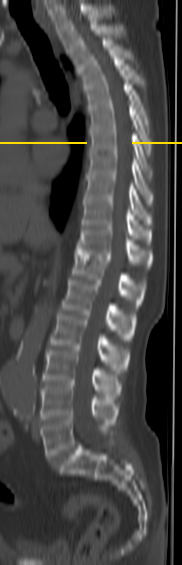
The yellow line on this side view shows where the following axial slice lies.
The slice is at T7.
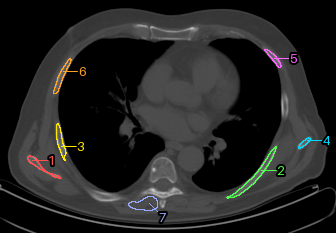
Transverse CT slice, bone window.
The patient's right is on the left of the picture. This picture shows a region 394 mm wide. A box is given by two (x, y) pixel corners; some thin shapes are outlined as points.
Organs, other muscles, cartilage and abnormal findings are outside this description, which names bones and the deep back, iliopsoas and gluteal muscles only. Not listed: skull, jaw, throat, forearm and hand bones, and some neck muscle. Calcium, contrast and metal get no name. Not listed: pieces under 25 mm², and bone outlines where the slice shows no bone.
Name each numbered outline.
1: right scapula
2: left 7th rib
3: right 6th rib
4: left scapula
5: left 5th rib
6: right 5th rib
7: right deep back muscles
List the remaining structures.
Part of T6: (160, 199)-(165, 207)
T7 vertebra: (149, 157)-(176, 182) and (136, 188)-(183, 199)
Left 6th rib: (281, 94)-(287, 118)
Right 7th rib: (90, 191)-(122, 200)
Sternum: (150, 26)-(192, 39)
Left deep back muscles: (167, 197)-(202, 210)